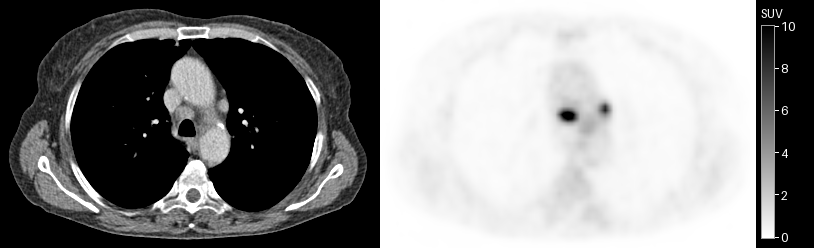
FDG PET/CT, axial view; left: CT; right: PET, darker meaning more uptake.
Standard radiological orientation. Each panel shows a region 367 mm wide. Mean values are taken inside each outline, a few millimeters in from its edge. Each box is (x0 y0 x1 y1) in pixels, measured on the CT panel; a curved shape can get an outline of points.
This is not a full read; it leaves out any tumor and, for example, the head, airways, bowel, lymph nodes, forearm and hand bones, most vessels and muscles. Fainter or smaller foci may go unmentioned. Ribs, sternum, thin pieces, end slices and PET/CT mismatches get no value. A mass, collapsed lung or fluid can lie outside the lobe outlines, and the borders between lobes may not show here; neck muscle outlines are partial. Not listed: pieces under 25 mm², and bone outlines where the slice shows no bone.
The slice passes through the chest.
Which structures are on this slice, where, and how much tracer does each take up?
[{"structure": "left lower lobe", "location": "(208 167 295 210)", "uptake": "SUVmean 0.3"}, {"structure": "right lower lobe", "location": "(125 187 170 207)"}, {"structure": "left upper lobe", "location": "(193 39 316 183)", "uptake": "SUVmean 0.3"}, {"structure": "right upper lobe", "location": "(71 39 190 206)", "uptake": "SUVmean 0.3"}, {"structure": "aorta", "location": "(171 58 213 107) and (199 127 230 163)", "uptake": "SUVmean 1.4"}, {"structure": "left deep back muscles", "location": "(196 210 226 227)", "uptake": "SUVmean 1.3"}, {"structure": "right deep back muscles", "location": "(157 208 187 226)", "uptake": "SUVmean 1.0"}, {"structure": "left scapula", "location": "outline 338,164 342,166 341,173 327,180 312,199 295,208 286,208 293,203 302,202 312,196 331,170"}, {"structure": "right scapula", "location": "outline 41,156 46,157 51,172 66,190 92,204 97,211 67,194 48,173 41,170 38,166"}, {"structure": "sternum", "location": "(177 27 209 38)"}, {"structure": "vertebra", "location": "(160 163 223 214)", "uptake": "SUVmean 1.5"}, {"structure": "right ribs", "location": "(122 34 130 41) and (65 85 79 127) and (73 164 104 206) and (167 184 176 197) and (153 200 164 209) and (124 213 135 215)"}, {"structure": "left ribs", "location": "(253 36 276 49) and (307 79 320 104) and (310 134 321 169) and (208 183 219 199) and (222 202 228 208)"}]
There is a focus of increased uptake in the chest, near the midline, next to the aorta (peak above SUV 10, the top of the scale), at (176 105 199 124). Focal uptake in the chest, left of the midline, next to the left upper lobe, at (218 101 231 119): peak SUV 8.7 in this picture.